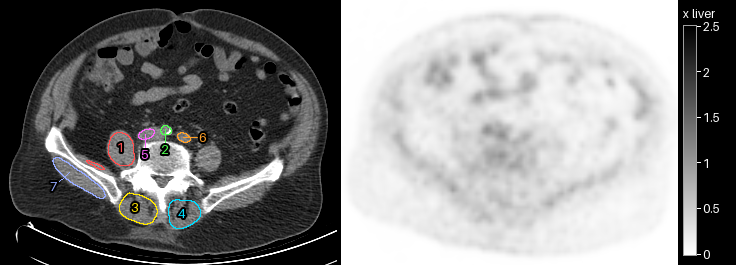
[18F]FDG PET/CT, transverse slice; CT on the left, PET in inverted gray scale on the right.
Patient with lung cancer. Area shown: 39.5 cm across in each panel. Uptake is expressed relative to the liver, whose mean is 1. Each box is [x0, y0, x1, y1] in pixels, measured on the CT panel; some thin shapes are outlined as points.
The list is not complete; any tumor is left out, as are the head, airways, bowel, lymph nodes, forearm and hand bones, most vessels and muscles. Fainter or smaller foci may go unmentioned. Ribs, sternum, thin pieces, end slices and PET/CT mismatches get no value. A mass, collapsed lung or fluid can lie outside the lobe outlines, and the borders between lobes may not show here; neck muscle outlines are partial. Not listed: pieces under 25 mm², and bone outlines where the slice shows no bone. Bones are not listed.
Pelvic level.
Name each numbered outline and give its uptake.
1: right psoas and iliacus, mean uptake 0.4 times the liver's
2: right common iliac artery
3: right deep back muscles, mean uptake 0.5 times the liver's
4: left deep back muscles, mean uptake 0.4 times the liver's
5: right common iliac vein
6: left common iliac artery
7: right gluteus medius, mean uptake 0.3 times the liver's
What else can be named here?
Left common iliac vein: [156, 134, 162, 138]
Left gluteus medius: [218, 184, 269, 210]; mean uptake 0.2 times the liver's
Left psoas: [195, 146, 219, 170]; mean uptake 0.3 times the liver's